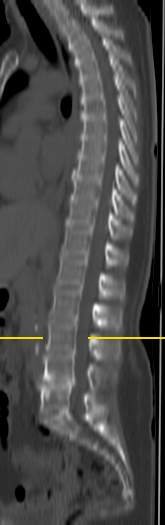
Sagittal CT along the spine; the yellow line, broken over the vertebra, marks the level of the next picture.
The line crosses the L3 vertebral body.
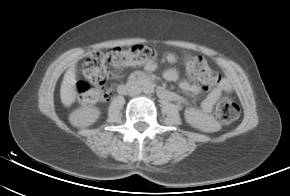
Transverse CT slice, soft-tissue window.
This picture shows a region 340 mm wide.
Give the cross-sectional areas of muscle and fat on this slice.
Visceral fat: 53 cm²
Skeletal muscle: 98 cm², mean density 12 HU
Subcutaneous fat: 208 cm²